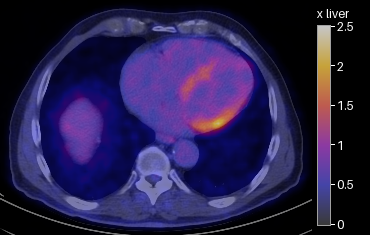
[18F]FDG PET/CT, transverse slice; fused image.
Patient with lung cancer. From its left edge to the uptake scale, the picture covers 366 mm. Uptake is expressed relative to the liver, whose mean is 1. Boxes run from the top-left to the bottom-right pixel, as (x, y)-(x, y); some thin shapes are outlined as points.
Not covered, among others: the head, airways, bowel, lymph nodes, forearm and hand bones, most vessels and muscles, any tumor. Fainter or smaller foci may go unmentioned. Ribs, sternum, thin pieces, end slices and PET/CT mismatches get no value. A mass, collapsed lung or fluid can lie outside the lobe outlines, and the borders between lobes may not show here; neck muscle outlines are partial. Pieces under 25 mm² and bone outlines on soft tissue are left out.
Level of the lung bases and upper abdomen.
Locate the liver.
At (67, 110)-(84, 127).
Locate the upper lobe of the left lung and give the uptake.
At (236, 69)-(270, 125); about 0.3 x liver.
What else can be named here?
Left atrium: (151, 104)-(188, 130)
Lower lobe of the right lung: (40, 87)-(153, 199); about 0.4 x liver
Sternum: (154, 26)-(174, 31)
Right ribs: (37, 72)-(49, 103) and (32, 121)-(40, 145) and (38, 157)-(50, 182) and (120, 172)-(136, 193) and (67, 198)-(97, 209)
Right atrium: (119, 54)-(170, 113); about 0.7 x liver
Left ribs: (237, 45)-(251, 55) and (269, 89)-(276, 120) and (268, 137)-(278, 159) and (247, 170)-(266, 193) and (170, 171)-(187, 190) and (208, 198)-(232, 207)
Middle lobe of the right lung: (47, 37)-(143, 93); about 0.2 x liver
Lower lobe of the left lung: (185, 123)-(270, 197); about 0.3 x liver
Heart muscle: outline (229, 54) (242, 60) (250, 69) (253, 81) (251, 91) (228, 122) (212, 130) (197, 129) (191, 122) (213, 121) (226, 113) (238, 99) (246, 84) (244, 70) (235, 62) (218, 63) (185, 88) (176, 99) (173, 88) (199, 64); about 1.2 x liver
Aorta: (172, 140)-(198, 167); about 0.6 x liver
Vertebrae (parts of two levels): (139, 147)-(167, 163) and (158, 172)-(166, 175) and (156, 175)-(169, 187) and (137, 178)-(150, 187) and outline (170, 182) (169, 188) (162, 191) (153, 203) (144, 191) (137, 188) (137, 184) (155, 189)
Left paraspinal muscles: (157, 193)-(202, 215); about 0.3 x liver
Right ventricle: (149, 39)-(228, 88); about 0.7 x liver
Right paraspinal muscles: (109, 193)-(148, 215); about 0.3 x liver
Left ventricle: (177, 62)-(246, 122); about 0.8 x liver